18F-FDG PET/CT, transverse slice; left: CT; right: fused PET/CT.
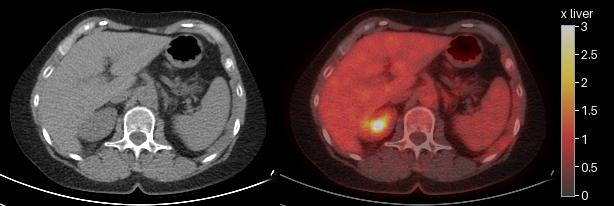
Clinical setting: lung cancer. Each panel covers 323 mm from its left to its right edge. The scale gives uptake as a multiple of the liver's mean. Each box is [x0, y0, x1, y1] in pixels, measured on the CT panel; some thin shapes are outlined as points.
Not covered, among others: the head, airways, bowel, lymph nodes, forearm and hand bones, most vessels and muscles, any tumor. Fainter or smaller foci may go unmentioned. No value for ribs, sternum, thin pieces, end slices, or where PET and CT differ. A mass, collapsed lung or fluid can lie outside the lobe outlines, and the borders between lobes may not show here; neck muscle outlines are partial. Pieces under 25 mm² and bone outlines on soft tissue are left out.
Abdomen.
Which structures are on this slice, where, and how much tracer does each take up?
Outlined structures:
- Left adrenal: [163, 92, 173, 109]
- Right kidney: [77, 108, 116, 141]; about 2.0 x liver
- Liver: [40, 31, 171, 151]; mean uptake on this slice 1.0 times the whole liver's mean
- Pancreas: [173, 78, 199, 93]
- Spleen: [175, 77, 230, 150]; about 0.8 x liver
- Stomach with its contents: [165, 35, 203, 67]; about 0.5 x liver
- Aorta: [137, 86, 157, 104]; about 0.9 x liver
- IVC: [110, 90, 128, 103]
- Portal or splenic vein: [91, 76, 105, 82]
- Left paraspinal muscles: [141, 151, 191, 180]; about 0.3 x liver
- Right paraspinal muscles: [82, 151, 132, 179]; about 0.4 x liver
- Left psoas muscle: [156, 121, 162, 137]
- Right psoas muscle: [116, 123, 120, 136]
- Vertebra: outline 137,107 147,109 153,116 152,140 169,149 161,148 151,152 141,147 136,155 133,147 120,150 116,146 106,145 123,138 124,117; about 0.8 x liver
- Right ribs: [43, 67, 51, 77] and [34, 95, 37, 106] and [43, 130, 50, 144] and [70, 155, 81, 160]
- Left ribs: [226, 60, 233, 69] and [237, 86, 242, 96] and [233, 120, 239, 134] and [203, 155, 215, 162]
Increased uptake in or close to the right kidney lies at [91, 119, 105, 131]; peak above the display maximum of 3 x liver.